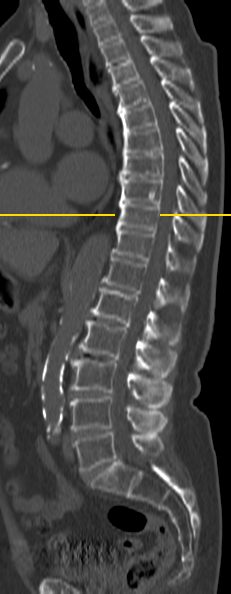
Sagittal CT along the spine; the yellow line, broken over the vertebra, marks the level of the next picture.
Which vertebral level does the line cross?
The line runs through the body of T10.
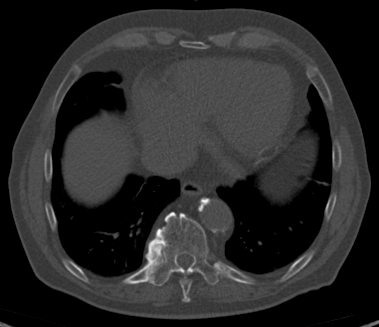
Transverse CT slice, bone window.
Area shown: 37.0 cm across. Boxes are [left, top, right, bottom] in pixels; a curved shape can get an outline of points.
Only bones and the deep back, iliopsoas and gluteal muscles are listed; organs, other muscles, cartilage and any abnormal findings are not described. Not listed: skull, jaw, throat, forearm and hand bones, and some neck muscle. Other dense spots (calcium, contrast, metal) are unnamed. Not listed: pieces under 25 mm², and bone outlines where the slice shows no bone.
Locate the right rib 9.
At [63, 258, 88, 281].
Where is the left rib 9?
At [281, 250, 314, 280].
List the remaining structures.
Part of T9: [181, 279, 191, 301]
Left rib 8: [326, 193, 336, 218]
Right rib 10: outline 157,254 162,257 162,261 152,270 147,281 123,283 124,279 148,263 149,256
Right rib 7: [44, 148, 51, 180]
T10: [150, 211, 219, 286]
Left rib 7: [333, 141, 340, 169]
Right paraspinal muscles: [127, 281, 179, 301]
Right rib 8: [46, 202, 55, 229]
Left paraspinal muscles: [192, 279, 246, 300]
Right rib 6: outline 70,70 72,72 71,77 76,76 75,80 69,85 56,109 53,107 56,91
Left rib 6: [309, 68, 331, 103]
Left rib 10: [214, 261, 254, 283]